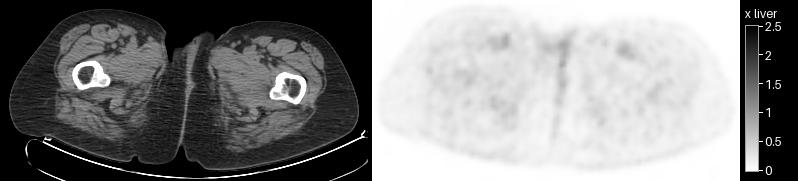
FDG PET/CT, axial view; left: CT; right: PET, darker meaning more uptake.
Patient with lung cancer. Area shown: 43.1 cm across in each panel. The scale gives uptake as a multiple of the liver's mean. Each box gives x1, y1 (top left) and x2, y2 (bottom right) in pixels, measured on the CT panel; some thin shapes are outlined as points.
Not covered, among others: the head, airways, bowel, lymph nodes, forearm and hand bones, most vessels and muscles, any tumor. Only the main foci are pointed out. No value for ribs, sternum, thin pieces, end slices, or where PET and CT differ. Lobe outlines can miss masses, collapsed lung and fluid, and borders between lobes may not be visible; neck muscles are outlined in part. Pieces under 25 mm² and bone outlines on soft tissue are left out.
Upper thighs.
Structures:
- Left gluteus maximus: x1=229 y1=111 x2=304 y2=149; mean uptake 0.2 times the liver's
- Right gluteus maximus: x1=58 y1=98 x2=121 y2=138; mean uptake 0.3 times the liver's
- Left femur: x1=270 y1=72 x2=306 y2=103; mean uptake 0.3 times the liver's
- Right femur: x1=72 y1=61 x2=109 y2=89; mean uptake 0.4 times the liver's